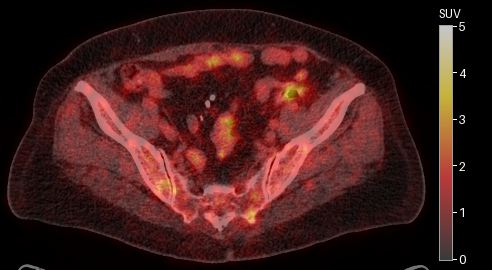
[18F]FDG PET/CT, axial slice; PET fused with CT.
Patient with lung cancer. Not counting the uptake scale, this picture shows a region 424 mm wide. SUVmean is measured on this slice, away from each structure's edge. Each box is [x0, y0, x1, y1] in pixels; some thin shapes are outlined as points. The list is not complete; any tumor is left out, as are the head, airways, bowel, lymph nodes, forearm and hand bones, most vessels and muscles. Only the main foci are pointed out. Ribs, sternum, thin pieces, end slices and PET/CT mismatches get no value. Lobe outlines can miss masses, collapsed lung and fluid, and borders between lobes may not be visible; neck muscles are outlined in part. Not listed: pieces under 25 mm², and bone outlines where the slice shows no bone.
Pelvis.
Anatomy and uptake:
Left iliac artery: [270, 120, 277, 128]
Right iliac artery: [159, 118, 167, 129]
Left iliac vein: [265, 129, 275, 140]
Right iliac vein: [164, 127, 175, 139]
Left deep back muscles: [231, 223, 243, 233]
Right deep back muscles: [193, 220, 213, 233]
Left gluteus maximus: outline 344,169 361,170 364,179 297,216 275,225 259,225 259,218 274,204 297,194 310,181; SUVmean 0.7
Right gluteus maximus: outline 67,169 103,170 145,197 166,204 180,223 175,228 168,228 130,213 71,180 65,173; SUVmean 0.7
Left gluteus medius: [304, 103, 380, 176]; SUVmean 1.0
Right gluteus medius: [54, 107, 140, 179]; SUVmean 0.8
Left gluteus minimus: outline 361,95 366,98 366,105 346,133 315,151 315,147 339,125 348,103; SUVmean 0.9
Right gluteus minimus: outline 76,95 84,98 96,122 126,150 126,154 87,128 74,105; SUVmean 0.8
Left iliopsoas: outline 338,81 346,83 349,89 327,107 314,125 292,139 279,133 276,123 287,104 307,106; SUVmean 1.0
Right iliopsoas: [101, 87, 157, 137]; SUVmean 1.0
Left ilium: outline 359,83 363,84 363,93 347,103 338,125 307,152 292,180 277,196 268,200 268,175 276,155 293,138 314,126 331,104; SUVmean 1.6
Right ilium: outline 79,81 89,84 128,129 160,154 170,186 167,202 145,182 127,147 111,137 97,122 88,98 74,88; SUVmean 1.6
Sacrum: [165, 158, 270, 230]; SUVmean 1.6